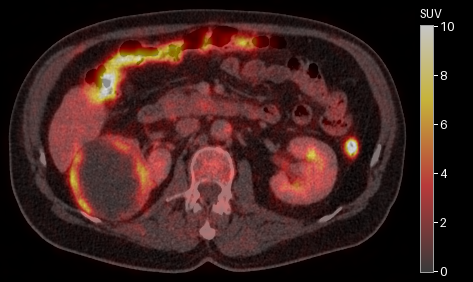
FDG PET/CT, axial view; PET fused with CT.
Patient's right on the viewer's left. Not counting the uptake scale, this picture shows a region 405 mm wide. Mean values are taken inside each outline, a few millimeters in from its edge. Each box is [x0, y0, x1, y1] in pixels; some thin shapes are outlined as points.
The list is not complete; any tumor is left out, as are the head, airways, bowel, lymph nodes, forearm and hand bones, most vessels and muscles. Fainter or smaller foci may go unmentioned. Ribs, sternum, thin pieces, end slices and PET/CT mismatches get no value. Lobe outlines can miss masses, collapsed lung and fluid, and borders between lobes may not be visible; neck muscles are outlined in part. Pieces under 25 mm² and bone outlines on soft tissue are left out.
Abdominal level.
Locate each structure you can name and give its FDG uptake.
The left kidney is at [269, 137, 336, 203], mean SUV 3.2. Right kidney, [136, 149, 170, 193] and [126, 140, 138, 151], mean SUV 3.5. Liver, [48, 88, 105, 171], mean SUV 2.3. The pancreas is at [159, 89, 208, 116], mean SUV 1.8. Aorta [211, 120, 232, 139]: mean SUV 1.8. IVC [176, 118, 198, 134]: mean SUV 1.7. Left paraspinal muscles [217, 211, 289, 253]: mean SUV 0.7. Right paraspinal muscles [129, 206, 198, 248]: mean SUV 0.9. Left psoas muscle, [236, 160, 252, 199], mean SUV 0.6. Right psoas muscle [171, 160, 185, 190]: mean SUV 1.0. The vertebrae (parts of two levels) are at [166, 148, 233, 213] and [213, 203, 221, 213] and [194, 204, 199, 210] and [200, 223, 213, 237], mean SUV 2.5. The right rib is at [80, 211, 99, 220]. Left ribs: [371, 144, 379, 165] and [320, 206, 341, 220].
Increased uptake in or close to the left kidney lies at [282, 183, 287, 188], [289, 180, 304, 191] and [305, 148, 323, 170]; brightest of these: SUV up to 7.4 here. Increased uptake in or close to the right kidney lies at [114, 141, 128, 150] and [136, 158, 152, 192]; brightest of these: SUV up to 6.1 here.
There is increased uptake outside the named organs at [232, 35, 256, 49] and [199, 34, 212, 50] (brightest of these: SUV up to 7.5 here). Uptake is also increased at [84, 40, 185, 104], [69, 149, 90, 214] and [344, 137, 358, 157] (brightest of these: peak above the display maximum of SUV 10).